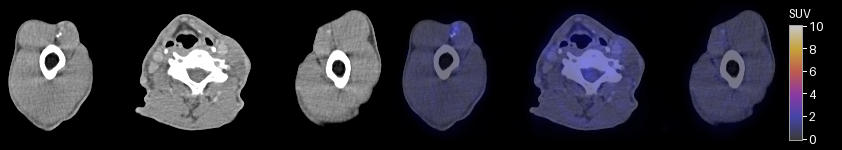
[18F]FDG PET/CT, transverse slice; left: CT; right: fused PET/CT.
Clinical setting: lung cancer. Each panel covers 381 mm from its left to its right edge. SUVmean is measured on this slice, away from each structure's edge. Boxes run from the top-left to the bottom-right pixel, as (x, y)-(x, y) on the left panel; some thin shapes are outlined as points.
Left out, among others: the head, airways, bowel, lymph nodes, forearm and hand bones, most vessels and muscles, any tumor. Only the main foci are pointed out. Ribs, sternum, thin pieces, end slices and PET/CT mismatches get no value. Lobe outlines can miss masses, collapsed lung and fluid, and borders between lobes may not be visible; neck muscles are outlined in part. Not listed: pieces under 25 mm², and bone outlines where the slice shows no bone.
The slice passes through the middle of the neck.
On this slice:
- Left humerus: (326, 50)-(349, 88); SUVmean 0.3
- Right humerus: (40, 45)-(64, 79); SUVmean 0.3
- Cervical vertebra: (168, 50)-(228, 93); SUVmean 1.6